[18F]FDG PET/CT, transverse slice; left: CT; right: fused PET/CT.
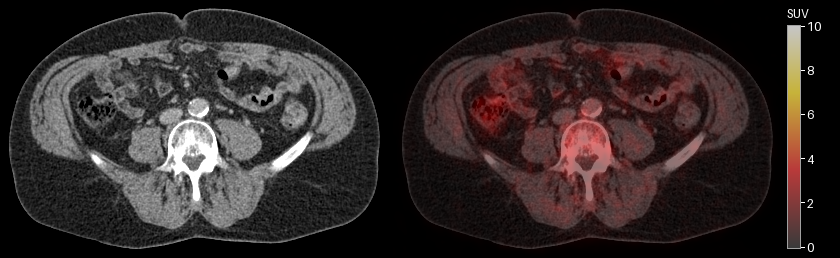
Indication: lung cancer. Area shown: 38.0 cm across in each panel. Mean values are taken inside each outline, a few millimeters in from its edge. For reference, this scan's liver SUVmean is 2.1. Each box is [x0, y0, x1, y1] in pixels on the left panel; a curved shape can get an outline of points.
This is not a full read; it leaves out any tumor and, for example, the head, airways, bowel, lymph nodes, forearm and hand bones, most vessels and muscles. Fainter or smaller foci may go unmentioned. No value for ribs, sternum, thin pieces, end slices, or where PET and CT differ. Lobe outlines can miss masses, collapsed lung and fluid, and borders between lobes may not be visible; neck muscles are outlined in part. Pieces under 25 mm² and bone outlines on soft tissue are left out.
Level of the iliac crests.
Structures:
Aorta: [188, 98, 207, 114]; SUVmean 1.6, below the liver
Inferior vena cava: [160, 108, 182, 124]; SUVmean 1.1, below the liver
Left deep back muscles: [203, 172, 262, 224]; SUVmean 0.9
Right deep back muscles: [128, 175, 190, 225]; SUVmean 0.9
Left psoas: [219, 120, 258, 157]; SUVmean 0.9
Right psoas: [131, 128, 162, 162]; SUVmean 0.9
Left ilium: outline 307,132 312,136 301,153 279,170 268,168; SUVmean 1.0
Right ilium: [88, 152, 105, 168]
Vertebra: [159, 120, 226, 201]; SUVmean 2.6